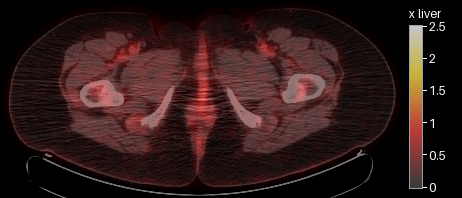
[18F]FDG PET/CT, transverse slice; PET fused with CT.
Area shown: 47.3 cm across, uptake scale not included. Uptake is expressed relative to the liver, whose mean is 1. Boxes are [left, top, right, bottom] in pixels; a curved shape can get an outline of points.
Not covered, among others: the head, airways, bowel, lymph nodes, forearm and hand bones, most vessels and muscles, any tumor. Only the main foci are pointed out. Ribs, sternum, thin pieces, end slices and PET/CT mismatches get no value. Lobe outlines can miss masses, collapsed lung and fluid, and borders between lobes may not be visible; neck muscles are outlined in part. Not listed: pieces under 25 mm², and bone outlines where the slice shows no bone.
Pelvic level.
Outlined structures:
Left gluteus maximus: [245, 104, 330, 152]; mean uptake 0.2 times the liver's
Right gluteus maximus: [73, 113, 147, 152]; mean uptake 0.3 times the liver's
Left inferior pubic (ischiopubic) ramus and ischium: outline 227,88 245,110 260,118 257,126 251,127 242,121 230,101
Right inferior pubic (ischiopubic) ramus and ischium: outline 172,87 168,104 157,124 150,127 142,123 142,119 152,114 160,106
Left femur: [283, 74, 325, 102]; mean uptake 0.4 times the liver's
Right femur: [80, 79, 122, 107]; mean uptake 0.5 times the liver's